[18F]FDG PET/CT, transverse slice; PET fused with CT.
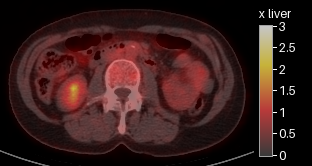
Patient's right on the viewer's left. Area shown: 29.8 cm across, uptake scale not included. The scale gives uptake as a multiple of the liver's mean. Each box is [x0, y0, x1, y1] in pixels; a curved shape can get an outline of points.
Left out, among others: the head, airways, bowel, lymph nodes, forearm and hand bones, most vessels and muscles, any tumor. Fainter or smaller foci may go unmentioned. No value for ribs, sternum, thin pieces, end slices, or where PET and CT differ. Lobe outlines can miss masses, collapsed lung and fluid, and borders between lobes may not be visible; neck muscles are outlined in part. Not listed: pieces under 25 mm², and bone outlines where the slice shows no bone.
The slice passes through the abdomen.
Anatomy and uptake:
Right kidney: [56, 75, 86, 111]; mean uptake 1.2 times the liver's
Aorta: [125, 45, 138, 58]
Left deep back muscles: [128, 108, 173, 141]; mean uptake 0.2 times the liver's
Right deep back muscles: [68, 108, 115, 140]; mean uptake 0.3 times the liver's
Left psoas: [142, 67, 156, 98]; mean uptake 0.3 times the liver's
Right psoas: [88, 68, 102, 96]; mean uptake 0.2 times the liver's
Vertebrae (parts of two levels): [87, 59, 143, 111] and [125, 100, 134, 110] and [110, 101, 119, 109] and [118, 113, 124, 133]; mean uptake 0.9 times the liver's